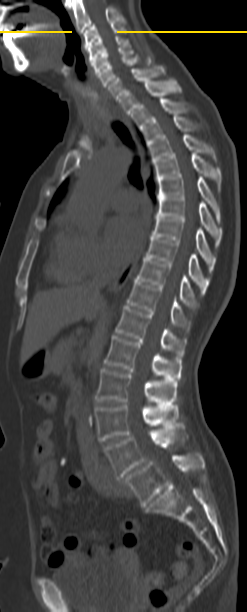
The yellow line on this side view shows where the following axial slice lies.
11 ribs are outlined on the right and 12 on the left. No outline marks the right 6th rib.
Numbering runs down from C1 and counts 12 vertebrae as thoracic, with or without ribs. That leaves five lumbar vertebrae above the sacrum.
The slice is at C3.
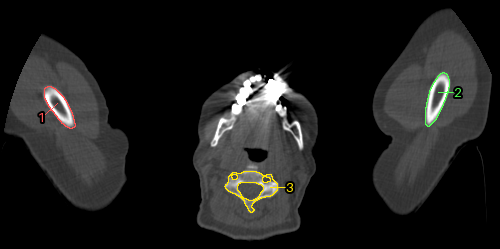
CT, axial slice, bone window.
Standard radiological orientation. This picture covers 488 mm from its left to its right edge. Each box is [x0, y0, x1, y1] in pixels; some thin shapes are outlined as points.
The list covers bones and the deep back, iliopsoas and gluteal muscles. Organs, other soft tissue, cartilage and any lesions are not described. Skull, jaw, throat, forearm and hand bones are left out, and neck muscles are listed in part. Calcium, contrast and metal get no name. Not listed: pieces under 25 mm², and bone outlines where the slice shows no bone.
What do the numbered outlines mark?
1: right humerus
2: left humerus
3: C3 vertebra
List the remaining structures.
Part of C2: [248, 163, 256, 168]